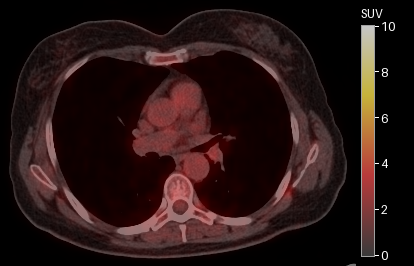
PET/CT with FDG, axial slice; PET fused with CT.
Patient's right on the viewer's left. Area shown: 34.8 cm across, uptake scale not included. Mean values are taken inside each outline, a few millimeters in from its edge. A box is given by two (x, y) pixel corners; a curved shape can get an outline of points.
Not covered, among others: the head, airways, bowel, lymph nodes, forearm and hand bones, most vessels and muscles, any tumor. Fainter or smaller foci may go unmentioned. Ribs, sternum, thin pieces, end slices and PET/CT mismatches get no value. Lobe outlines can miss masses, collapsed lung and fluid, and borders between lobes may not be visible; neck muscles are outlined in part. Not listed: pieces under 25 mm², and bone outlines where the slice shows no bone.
Chest.
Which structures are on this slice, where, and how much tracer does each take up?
The left lower lobe is at (196, 157)-(281, 216), SUVmean 0.7. Right lower lobe, (79, 157)-(173, 225), SUVmean 0.7. Left upper lobe (174, 52)-(292, 175): SUVmean 0.5. The right upper lobe is at (52, 57)-(167, 198), SUVmean 0.4. Aorta, (148, 99)-(176, 125) and (183, 153)-(208, 181), SUVmean 2.0. The pulmonary artery is at (134, 129)-(178, 153) and (213, 149)-(222, 159), SUVmean 1.7. The main pulmonary artery is at (173, 82)-(201, 116), SUVmean 2.0. The left deep back muscles are at (188, 220)-(221, 239), SUVmean 1.3. Right deep back muscles, (146, 223)-(179, 244), SUVmean 1.3. The left scapula is at (294, 145)-(318, 185). Right scapula: (31, 165)-(55, 189). Sternum: (150, 51)-(182, 64). Vertebrae (parts of two levels), outline (173, 174) (181, 174) (190, 182) (192, 204) (204, 211) (212, 219) (212, 224) (191, 216) (184, 221) (168, 219) (155, 230) (151, 227) (168, 207) (163, 189) (166, 179) and (180, 225)-(184, 239), SUVmean 2.1. Right ribs: (65, 59)-(87, 79) and (46, 122)-(55, 167) and (65, 189)-(92, 222) and outline (163, 199) (165, 208) (149, 229) (144, 232) (119, 232) (122, 228) (139, 225) (149, 219) (158, 211). Left ribs at (253, 58)-(278, 81) and (291, 114)-(298, 144) and (274, 173)-(289, 204) and (204, 211)-(249, 224).